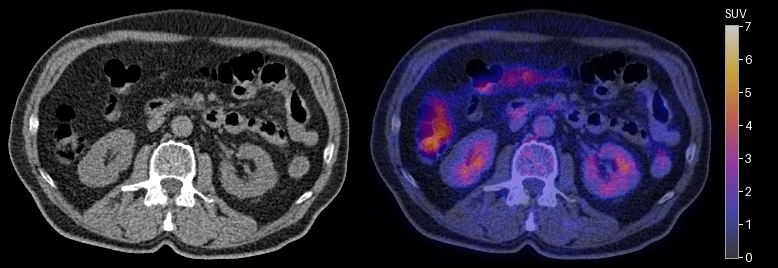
FDG PET/CT, axial slice; CT on the left, PET fused with CT on the right.
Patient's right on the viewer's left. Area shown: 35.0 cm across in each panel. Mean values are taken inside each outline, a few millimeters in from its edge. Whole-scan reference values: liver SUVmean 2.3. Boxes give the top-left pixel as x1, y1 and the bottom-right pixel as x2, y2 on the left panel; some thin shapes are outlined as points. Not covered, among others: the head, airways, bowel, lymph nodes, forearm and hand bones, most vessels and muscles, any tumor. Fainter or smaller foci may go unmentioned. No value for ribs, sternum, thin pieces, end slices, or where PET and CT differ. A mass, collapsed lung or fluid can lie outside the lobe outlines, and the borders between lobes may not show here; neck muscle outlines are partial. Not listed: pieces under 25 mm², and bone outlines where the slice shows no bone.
Abdomen.
Outlined structures:
Left kidney: x1=220 y1=143 x2=276 y2=198; mean SUV 2.4, similar to the liver
Right kidney: x1=78 y1=130 x2=134 y2=186; mean SUV 2.1, similar to the liver
Pancreas: x1=175 y1=96 x2=193 y2=105
Aorta: x1=171 y1=116 x2=193 y2=136; mean SUV 1.8, below the liver
IVC: x1=148 y1=116 x2=164 y2=130
Left paraspinal muscles: x1=178 y1=202 x2=248 y2=244; mean SUV 0.9
Right paraspinal muscles: x1=89 y1=196 x2=160 y2=238; mean SUV 0.9
Left psoas muscle: x1=198 y1=154 x2=213 y2=189; mean SUV 1.0
Right psoas muscle: x1=134 y1=146 x2=148 y2=179; mean SUV 0.8
Vertebrae (parts of two levels): outline 168,142 190,146 194,160 191,186 211,201 195,192 193,206 189,206 181,193 183,182 174,176 159,180 160,189 150,204 145,204 148,190 144,187 121,189 148,180 154,151 161,143 and x1=154 y1=193 x2=165 y2=202 and x1=177 y1=196 x2=187 y2=204 and x1=165 y1=214 x2=171 y2=229; mean SUV 1.7
Right ribs: x1=31 y1=119 x2=37 y2=130 and x1=40 y1=170 x2=53 y2=186
Left ribs: x1=325 y1=145 x2=333 y2=161 and x1=298 y1=193 x2=311 y2=202
On PET there is increased uptake at x1=113 y1=160 x2=118 y2=164, in or next to the right kidney (SUV up to 4.4 here).
There is increased uptake at x1=64 y1=121 x2=84 y2=148 (SUV up to 4.8 here).